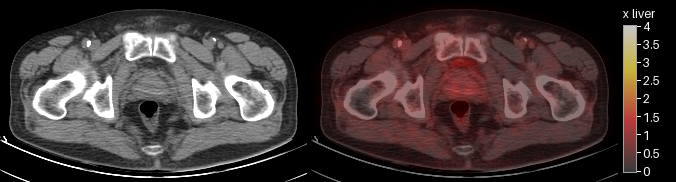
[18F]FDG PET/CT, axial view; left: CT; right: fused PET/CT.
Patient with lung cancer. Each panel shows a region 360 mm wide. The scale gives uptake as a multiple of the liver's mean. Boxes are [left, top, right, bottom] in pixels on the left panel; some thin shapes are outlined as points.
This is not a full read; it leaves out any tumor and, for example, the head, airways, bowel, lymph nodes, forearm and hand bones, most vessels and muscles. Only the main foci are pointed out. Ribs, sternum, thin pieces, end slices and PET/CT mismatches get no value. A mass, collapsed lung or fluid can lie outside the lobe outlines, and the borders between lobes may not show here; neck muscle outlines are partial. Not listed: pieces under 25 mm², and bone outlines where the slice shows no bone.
The slice passes through the pelvis.
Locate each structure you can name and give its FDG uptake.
Anatomy and uptake:
- Right femoral artery: [82, 39, 89, 45]
- Left gluteus maximus: [174, 122, 276, 158]; mean uptake 0.3 times the liver's
- Right gluteus maximus: [35, 121, 134, 157]; mean uptake 0.5 times the liver's
- Left iliopsoas: [222, 46, 249, 73]; mean uptake 0.4 times the liver's
- Right iliopsoas: [55, 47, 82, 69]; mean uptake 0.6 times the liver's
- Left ischium: [192, 79, 219, 118]; mean uptake 0.4 times the liver's
- Left pubic bone: [153, 37, 175, 61]; mean uptake 0.6 times the liver's
- Right acetabulum and ischium: [83, 76, 113, 118]; mean uptake 0.5 times the liver's
- Right pubic bone: [123, 33, 151, 60]; mean uptake 0.7 times the liver's
- Coccyx or lowest sacrum: [148, 145, 160, 154]
- Left femur: [223, 73, 273, 120]; mean uptake 0.3 times the liver's
- Right femur: [33, 68, 97, 119]; mean uptake 0.3 times the liver's